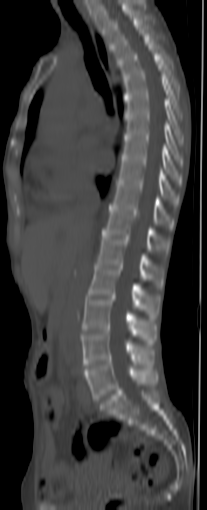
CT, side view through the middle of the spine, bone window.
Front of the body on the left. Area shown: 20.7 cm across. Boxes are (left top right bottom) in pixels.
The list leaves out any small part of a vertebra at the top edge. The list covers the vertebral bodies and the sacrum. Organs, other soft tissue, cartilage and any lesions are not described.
Vertebral levels from the top down:
T1: (88 0 101 11) (only partly shown)
T2: (95 14 109 29)
T3: (107 29 120 45)
T4: (115 45 131 60)
T5: (122 60 141 76)
T6: (125 79 146 94)
T7: (126 95 148 114)
T8: (127 115 149 134)
T9: (124 140 146 159)
T10: (119 160 144 184)
T11: (113 185 138 209)
T12: (106 213 133 234)
L1: (98 239 126 264)
L2: (90 270 118 294)
L3: (83 300 111 329)
L4: (82 335 110 361)
L5: (85 365 117 395)
Sacrum and coccyx: (99 390 185 499)